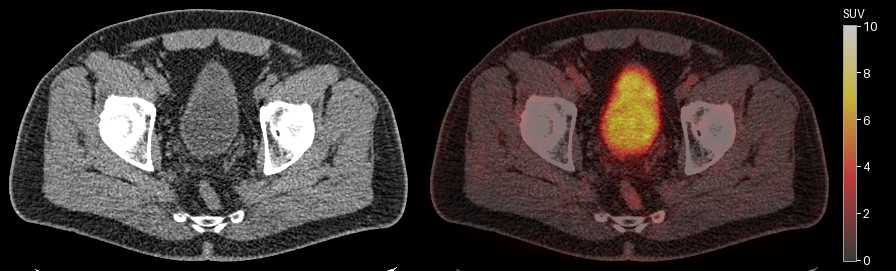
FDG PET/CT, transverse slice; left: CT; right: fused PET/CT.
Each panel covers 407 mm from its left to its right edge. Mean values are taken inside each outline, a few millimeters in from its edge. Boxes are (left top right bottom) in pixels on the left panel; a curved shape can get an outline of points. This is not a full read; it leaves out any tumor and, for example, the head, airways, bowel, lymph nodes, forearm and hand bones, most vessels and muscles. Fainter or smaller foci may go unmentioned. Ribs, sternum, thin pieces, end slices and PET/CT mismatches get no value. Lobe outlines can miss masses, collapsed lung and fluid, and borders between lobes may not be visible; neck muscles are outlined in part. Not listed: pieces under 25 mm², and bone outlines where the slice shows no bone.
Pelvis.
On this slice:
- Urinary bladder: (181 62 238 153); peak SUV 7.8 in this picture
- Left external iliac or femoral artery: (267 73 278 83)
- Right external iliac or femoral artery: (145 66 155 75)
- Left external iliac or femoral vein: (254 81 269 99)
- Right external iliac or femoral vein: (153 73 169 94)
- Left gluteus maximus: (236 170 369 237); SUVmean about 0.6
- Right gluteus maximus: (46 153 179 237); SUVmean about 0.6
- Left gluteus medius: (304 98 372 182); SUVmean about 0.7
- Right gluteus medius: (48 87 85 166); SUVmean about 0.7
- Left gluteus minimus: outline 336,96 341,100 341,108 335,139 323,159 307,168 297,168 319,137 330,103; SUVmean about 0.7
- Right gluteus minimus: outline 82,96 99,139 115,153 116,159 100,154 86,143 77,125; SUVmean about 0.8
- Left iliopsoas: (268 69 327 100); SUVmean about 0.7
- Right iliopsoas: (96 60 152 97); SUVmean about 0.8
- Left ilium and acetabulum: (259 101 313 174); SUVmean about 0.6
- Right ilium and acetabulum: (100 95 155 171); SUVmean about 0.6
- Sacrum: (191 217 227 231) and (230 210 242 222) and (174 213 189 222)
- Right femur: (116 120 126 131)